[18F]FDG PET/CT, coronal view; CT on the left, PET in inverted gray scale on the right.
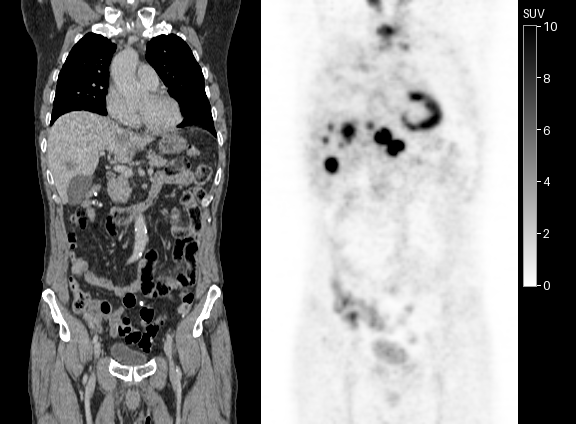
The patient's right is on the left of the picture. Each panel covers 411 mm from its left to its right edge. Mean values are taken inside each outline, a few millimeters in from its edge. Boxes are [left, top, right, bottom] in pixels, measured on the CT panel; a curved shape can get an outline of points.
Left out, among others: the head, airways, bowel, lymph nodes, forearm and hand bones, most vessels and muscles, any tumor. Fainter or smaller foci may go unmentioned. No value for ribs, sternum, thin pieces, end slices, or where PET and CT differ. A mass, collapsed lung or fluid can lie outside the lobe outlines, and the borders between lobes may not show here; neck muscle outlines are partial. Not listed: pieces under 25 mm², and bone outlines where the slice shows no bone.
The plane lies in the middle of the trunk.
Structures:
- Urinary bladder: [110, 343, 146, 365]; peak SUV 4.3 in this picture
- Gallbladder: [66, 176, 92, 203]; SUVmean about 1.2
- Liver: outline 76,111 85,111 86,113 108,118 102,122 102,128 106,131 105,134 108,138 107,140 101,140 99,145 113,144 118,156 122,154 125,158 131,160 121,162 108,149 99,151 94,172 91,175 74,175 71,177 65,189 67,200 62,202 46,157 48,137 50,129 60,116 75,113 and [133, 133, 153, 143]; SUVmean about 2.1
- Left lower lobe: [206, 126, 214, 134]
- Right lower lobe: outline 62,105 71,105 80,110 60,113 58,117 50,123 54,107 61,107
- Right middle lobe: [53, 77, 108, 115]; SUVmean about 1.3
- Left upper lobe: [146, 34, 212, 127]; SUVmean about 0.7
- Right upper lobe: [58, 34, 113, 78]; SUVmean about 1.3
- Pancreas: [107, 174, 130, 202] and [147, 154, 166, 168]; SUVmean about 2.4
- Stomach: [158, 135, 185, 153]; SUVmean about 1.8
- Myocardium: outline 151,94 167,94 175,99 179,105 182,119 179,125 169,132 153,132 142,127 139,123 139,113 148,124 156,128 167,128 175,117 175,111 169,100 154,100 150,97; SUVmean about 7.2
- Right atrium: [105, 88, 136, 127]; SUVmean about 2.0
- Left ventricle: [137, 96, 174, 127]; SUVmean about 3.8
- Aorta: [111, 49, 145, 102] and [133, 214, 146, 256]; SUVmean about 1.5
- Left femoral artery: [176, 366, 181, 376]
- Left external iliac or femoral artery: [166, 334, 171, 342]
- Right external iliac or femoral artery: [93, 334, 97, 342]
- Right common iliac artery: [127, 257, 134, 262]
- Left external iliac or femoral vein: [164, 340, 175, 376]
- Right external iliac or femoral vein: [93, 341, 99, 357]
- Portal and splenic vein: [114, 165, 132, 177] and [147, 169, 153, 175] and [99, 152, 104, 155]; SUVmean about 1.8
- Pulmonary artery: [137, 66, 157, 89]; SUVmean about 1.6
- Left gluteus minimus: [212, 302, 216, 309]
- Left iliopsoas: [175, 296, 204, 374]; SUVmean about 0.9
- Right iliopsoas: [62, 308, 91, 376]; SUVmean about 0.8
- Left ilium: outline 213,283 219,287 219,295 213,300 207,318 201,321 199,335 194,337 192,330 204,309 209,287; SUVmean about 0.9
- Left pubic bone: [134, 358, 156, 382]; SUVmean about 1.7
- Right ilium: outline 45,289 50,289 53,293 56,307 68,328 68,340 61,339 59,335 59,323 54,320 49,304 43,299 42,293; SUVmean about 0.9
- Right pubic bone: [108, 358, 131, 380]; SUVmean about 1.8
- Left clavicle: [138, 8, 153, 29]; SUVmean about 1.7
- Right clavicle: [104, 8, 119, 23]; SUVmean about 1.4
- Sternum: [111, 24, 119, 35] and [143, 30, 146, 35]
- Right ribs: [93, 24, 103, 35] and [74, 36, 81, 42] and [62, 53, 67, 63] and [53, 69, 58, 80] and [50, 90, 54, 102] and [46, 113, 50, 125] and [41, 139, 45, 151] and [46, 171, 52, 183]
- Left ribs: [155, 21, 171, 35] and [177, 34, 185, 38] and [193, 51, 197, 61] and [201, 68, 206, 78] and [205, 86, 209, 98] and [211, 107, 216, 119] and [217, 133, 221, 145] and [215, 169, 219, 183] and [207, 197, 212, 203]
On PET there is increased uptake at [125, 351, 127, 354], in or next to the urinary bladder (peak SUV 4.3 in this picture).
A focus of increased uptake lies in the chest, near the midline, next to the sternum, at [115, 21, 141, 50]; peak SUV 9.6 in this picture. Focal uptake in the lower neck, right of the midline, next to the right clavicle, at [105, 0, 120, 12]: peak SUV 7.8 in this picture. A focus of increased uptake lies in the chest, near the midline, at [136, 41, 147, 50]; peak SUV 5.3 in this picture. There is a focus of increased uptake in the lower neck, left of the midline (peak SUV 4.0 in this picture), at [136, 0, 146, 5]. There is a focus of increased uptake in the right lung field, in or next to the right upper lobe (peak SUV 3.6 in this picture), at [98, 64, 106, 70].
There is increased uptake outside the named organs at [85, 311, 96, 325] and [80, 296, 91, 307] (highest among them: peak SUV 7.3 in this picture). Uptake is also increased at [104, 122, 144, 157], [76, 120, 95, 147], [62, 156, 77, 173] and [60, 137, 67, 143] (highest among them: peak over SUV 10, where the scale ends).